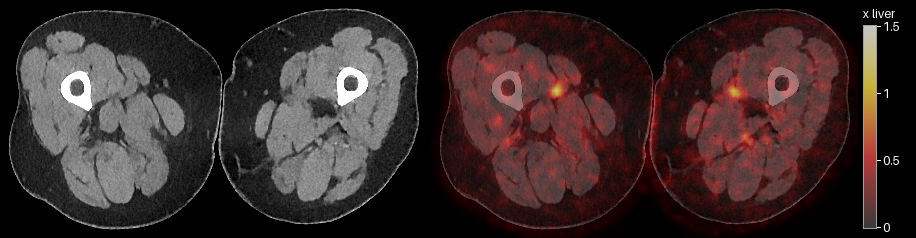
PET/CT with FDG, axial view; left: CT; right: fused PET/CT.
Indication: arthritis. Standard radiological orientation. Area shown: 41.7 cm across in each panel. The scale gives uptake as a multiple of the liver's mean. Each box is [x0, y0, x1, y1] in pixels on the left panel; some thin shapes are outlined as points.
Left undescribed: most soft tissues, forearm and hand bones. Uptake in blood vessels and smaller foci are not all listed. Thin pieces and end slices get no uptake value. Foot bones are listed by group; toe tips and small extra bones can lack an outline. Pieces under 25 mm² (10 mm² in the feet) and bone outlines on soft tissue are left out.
The slice passes through the thighs.
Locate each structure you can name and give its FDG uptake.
[{"structure": "left femur", "location": "[337, 66, 368, 105]", "uptake": "mean uptake 0.2 times the liver's"}, {"structure": "right femur", "location": "[60, 69, 91, 110]", "uptake": "mean uptake 0.2 times the liver's"}]